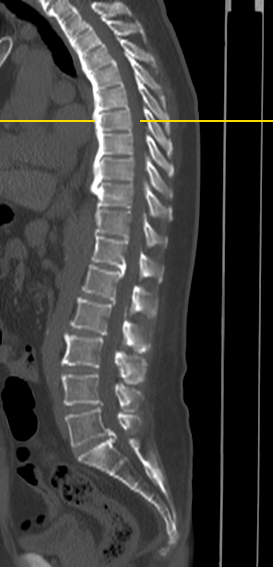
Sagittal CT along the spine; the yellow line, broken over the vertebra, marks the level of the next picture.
Level: T7.
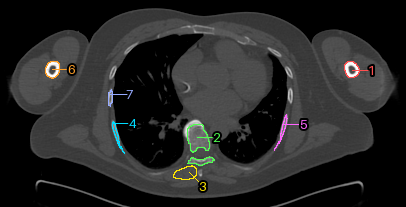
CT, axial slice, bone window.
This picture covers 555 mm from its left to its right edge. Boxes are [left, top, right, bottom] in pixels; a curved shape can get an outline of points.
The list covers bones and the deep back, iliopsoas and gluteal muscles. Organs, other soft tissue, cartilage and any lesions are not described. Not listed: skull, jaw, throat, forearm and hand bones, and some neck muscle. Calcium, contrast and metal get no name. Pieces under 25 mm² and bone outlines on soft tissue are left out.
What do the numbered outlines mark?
1: left humerus
2: T7 vertebra
3: right deep back muscles
4: right 7th rib
5: left 7th rib
6: right humerus
7: right 6th rib
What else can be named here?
Part of T6: [198, 169, 202, 176]
Left 3rd rib: [243, 38, 255, 44]
Left 4th rib: [267, 47, 281, 56]
Left 5th rib: [285, 66, 292, 77]
Left 6th rib: [288, 88, 292, 102]
Right 4th rib: [124, 42, 137, 54]
Right 5th rib: [110, 66, 115, 78]
Sternum: [190, 25, 215, 33]
Left deep back muscles: [204, 164, 232, 176]